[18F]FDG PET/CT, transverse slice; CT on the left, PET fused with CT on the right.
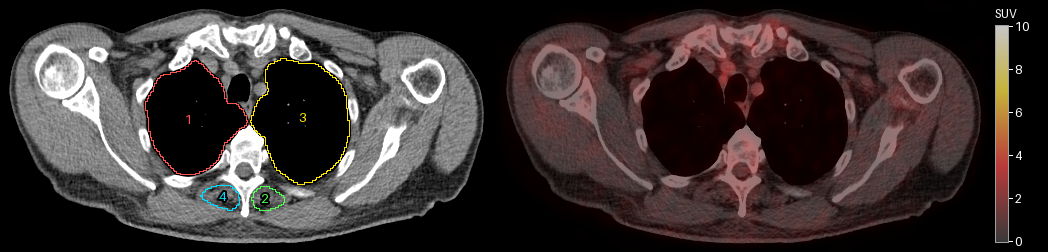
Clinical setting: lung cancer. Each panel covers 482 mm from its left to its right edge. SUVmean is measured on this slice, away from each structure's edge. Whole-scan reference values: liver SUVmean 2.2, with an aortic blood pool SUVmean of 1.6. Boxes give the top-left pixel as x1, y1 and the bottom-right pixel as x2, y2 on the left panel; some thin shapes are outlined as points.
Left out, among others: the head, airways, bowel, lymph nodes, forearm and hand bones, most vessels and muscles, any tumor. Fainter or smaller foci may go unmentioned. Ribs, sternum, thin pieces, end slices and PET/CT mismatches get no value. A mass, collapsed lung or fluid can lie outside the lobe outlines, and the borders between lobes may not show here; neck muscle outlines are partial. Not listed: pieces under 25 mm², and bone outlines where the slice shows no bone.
Chest.
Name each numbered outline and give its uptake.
1: right upper lobe, SUVmean about 0.4, well below the liver
2: left deep back muscles, SUVmean about 0.6
3: left upper lobe, SUVmean about 0.4, well below the liver
4: right deep back muscles, SUVmean about 0.7
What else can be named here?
Left clavicle: x1=254 y1=25 x2=279 y2=56; SUVmean about 1.4
Right clavicle: x1=183 y1=24 x2=227 y2=56; SUVmean about 1.4
Left humerus: x1=401 y1=58 x2=445 y2=103; SUVmean about 0.8
Right humerus: x1=35 y1=45 x2=84 y2=99; SUVmean about 0.6
Left scapula: outline 402,122 405,127 394,154 376,168 364,185 336,200 336,196 360,181 372,168 389,126; SUVmean about 0.8
Right scapula: outline 87,75 92,78 99,94 99,119 109,147 139,176 152,181 153,188 119,163 91,119 63,104 64,99 81,87 and x1=89 y1=48 x2=107 y2=63; SUVmean about 1.0
Sternum: x1=222 y1=24 x2=264 y2=45
Vertebrae (parts of two levels): x1=231 y1=126 x2=263 y2=147 and outline 254,143 259,146 261,152 259,170 256,173 247,160 240,160 233,169 233,173 240,180 247,181 256,175 263,178 263,182 256,185 250,192 247,198 247,214 244,216 240,213 244,203 236,186 229,180 217,180 217,177 227,174 230,170 233,149 252,148 256,145; SUVmean about 1.5
Right ribs: x1=170 y1=48 x2=192 y2=70 and x1=137 y1=80 x2=152 y2=102 and x1=140 y1=129 x2=149 y2=151 and x1=212 y1=150 x2=228 y2=169 and x1=165 y1=175 x2=194 y2=187
Left ribs: x1=279 y1=28 x2=310 y2=60 and x1=325 y1=61 x2=341 y2=77 and x1=348 y1=100 x2=356 y2=120 and x1=263 y1=150 x2=267 y2=161 and x1=337 y1=151 x2=353 y2=176